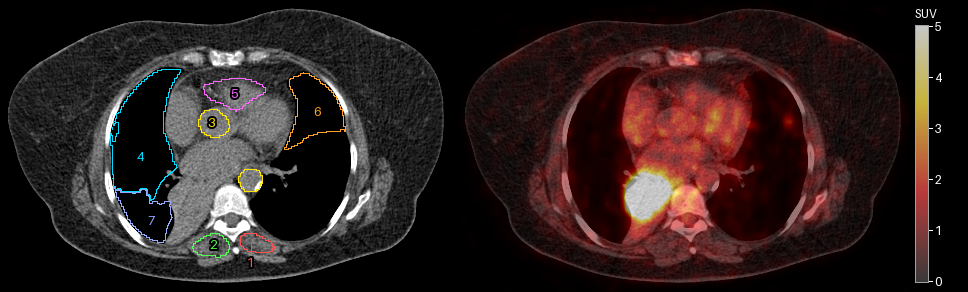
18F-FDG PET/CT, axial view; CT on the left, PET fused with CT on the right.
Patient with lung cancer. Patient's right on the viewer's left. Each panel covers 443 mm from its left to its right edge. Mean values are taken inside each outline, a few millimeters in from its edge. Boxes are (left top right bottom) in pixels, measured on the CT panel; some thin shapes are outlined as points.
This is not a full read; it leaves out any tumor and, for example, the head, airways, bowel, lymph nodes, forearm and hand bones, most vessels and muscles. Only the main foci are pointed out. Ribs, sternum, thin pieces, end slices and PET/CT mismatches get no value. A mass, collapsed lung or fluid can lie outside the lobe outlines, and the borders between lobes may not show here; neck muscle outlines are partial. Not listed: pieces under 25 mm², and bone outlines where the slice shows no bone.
Chest.
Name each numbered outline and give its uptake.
1: left deep back muscles, SUVmean about 0.7
2: right deep back muscles, SUVmean about 0.7
3: aorta, SUVmean about 1.5
4: right middle lobe, SUVmean about 0.4
5: right ventricle, SUVmean about 1.1
6: left upper lobe, SUVmean about 0.5
7: right lower lobe, SUVmean about 0.4
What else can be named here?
Left lower lobe: (250 130 349 239); SUVmean about 0.4
Right upper lobe: (112 123 117 140)
Myocardium: (235 93 294 146); SUVmean about 1.7
Left atrium: (189 138 249 177); SUVmean about 1.6
Right atrium: (164 93 199 145); SUVmean about 1.9
Left ventricle: (258 110 277 129) and (235 119 239 128)
Left scapula: (346 192 369 219)
Sternum: (212 53 239 64)
Vertebrae (parts of two levels): (214 186 247 216) and (213 224 249 240) and (233 247 238 253)
Right ribs: (106 103 119 146) and (106 172 114 203) and (209 212 215 225) and (120 215 148 246)
Left ribs: (327 83 348 114) and (350 144 356 172) and (321 196 346 235) and (246 211 252 224)
A focus of increased uptake lies in the chest, right of the midline, next to the right lower lobe and the spine, at (167 173 218 222); peak over SUV 5, where the scale ends.